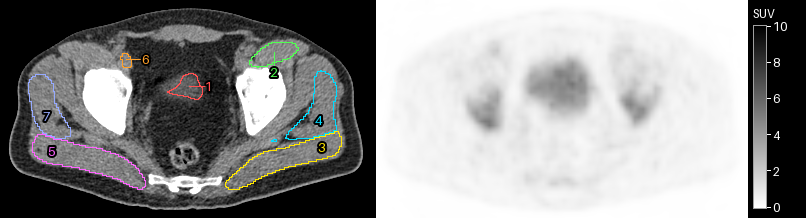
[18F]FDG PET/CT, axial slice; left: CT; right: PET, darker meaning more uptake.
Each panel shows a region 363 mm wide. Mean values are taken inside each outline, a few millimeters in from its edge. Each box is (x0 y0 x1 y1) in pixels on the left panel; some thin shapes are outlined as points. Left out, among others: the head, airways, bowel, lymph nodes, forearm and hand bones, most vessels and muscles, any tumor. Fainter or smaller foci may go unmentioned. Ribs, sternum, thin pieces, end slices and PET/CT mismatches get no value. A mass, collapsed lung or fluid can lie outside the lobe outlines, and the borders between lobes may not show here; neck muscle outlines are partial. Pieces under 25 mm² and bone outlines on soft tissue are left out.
Pelvic level.
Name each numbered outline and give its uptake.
1: bladder, SUV up to 5.4 here
2: left iliopsoas muscle, mean SUV 0.8
3: left gluteus maximus, mean SUV 0.5
4: left gluteus medius, mean SUV 0.5
5: right gluteus maximus, mean SUV 0.5
6: right external iliac or femoral vein
7: right gluteus medius, mean SUV 0.5
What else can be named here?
Left external iliac or femoral artery: (245 43 255 55)
Right external iliac or femoral artery: (112 47 121 55)
Left external iliac or femoral vein: (234 53 245 69)
Left gluteus minimus: outline 302,67 307,68 310,80 304,106 285,126 276,129 274,127 293,95; mean SUV 0.6
Right gluteus minimus: outline 63,76 67,77 74,95 96,120 98,127 85,126 66,109 60,99; mean SUV 0.6
Right iliopsoas muscle: (71 43 121 67); mean SUV 0.8
Left iliac bone and acetabulum: (236 69 285 134); mean SUV 2.5
Right iliac bone and acetabulum: (83 69 131 134); mean SUV 2.4
Sacrum: (149 175 220 194); mean SUV 1.4